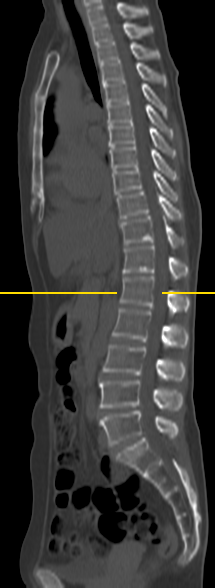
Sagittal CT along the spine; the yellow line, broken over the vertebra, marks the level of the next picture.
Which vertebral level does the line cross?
Level: L1.
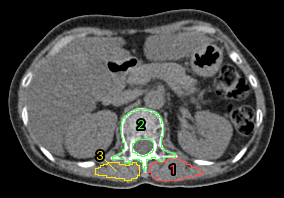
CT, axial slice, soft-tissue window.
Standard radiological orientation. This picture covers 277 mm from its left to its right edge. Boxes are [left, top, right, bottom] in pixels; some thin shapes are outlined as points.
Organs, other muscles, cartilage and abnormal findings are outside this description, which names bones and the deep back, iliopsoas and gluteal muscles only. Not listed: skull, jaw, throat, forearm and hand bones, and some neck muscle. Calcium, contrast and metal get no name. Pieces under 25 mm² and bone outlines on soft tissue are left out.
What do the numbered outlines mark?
1: left deep back muscles
2: L1 vertebra
3: right deep back muscles
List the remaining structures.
Left 8th rib: [231, 53, 240, 61]
Left 9th rib: [249, 75, 256, 84]
Left 10th rib: [257, 110, 262, 124]
Left 11th rib: [234, 148, 245, 161]
Left 12th rib: [195, 161, 213, 164]
Right 9th rib: [23, 73, 31, 84]
Right 10th rib: [23, 107, 26, 123]
Right 11th rib: [41, 147, 53, 160]
Right 12th rib: [78, 162, 93, 166]